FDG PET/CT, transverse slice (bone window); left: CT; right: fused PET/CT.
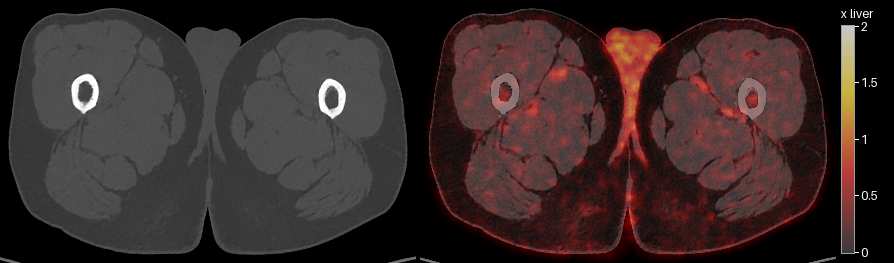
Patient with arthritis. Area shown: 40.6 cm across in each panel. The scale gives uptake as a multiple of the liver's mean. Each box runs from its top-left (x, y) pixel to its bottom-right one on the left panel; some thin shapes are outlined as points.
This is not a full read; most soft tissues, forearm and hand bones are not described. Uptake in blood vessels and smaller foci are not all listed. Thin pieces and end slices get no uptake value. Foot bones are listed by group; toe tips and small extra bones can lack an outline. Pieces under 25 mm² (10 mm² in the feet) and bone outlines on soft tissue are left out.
Thigh level.
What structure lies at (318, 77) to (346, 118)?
Left femur, about 0.3 x liver.
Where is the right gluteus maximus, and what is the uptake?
At (54, 150) to (114, 214); about 0.2 x liver.
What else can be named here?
Left gluteus maximus: (308, 150) to (364, 214); about 0.2 x liver
Right femur: (71, 71) to (99, 113); about 0.3 x liver